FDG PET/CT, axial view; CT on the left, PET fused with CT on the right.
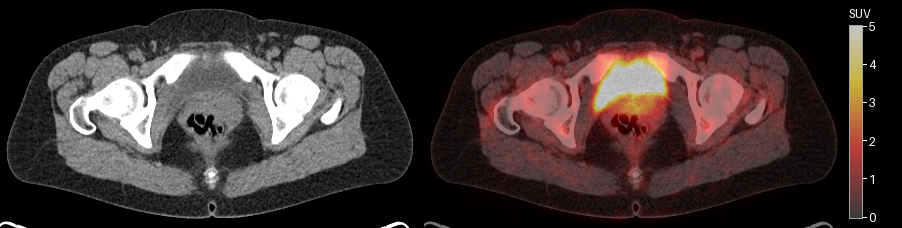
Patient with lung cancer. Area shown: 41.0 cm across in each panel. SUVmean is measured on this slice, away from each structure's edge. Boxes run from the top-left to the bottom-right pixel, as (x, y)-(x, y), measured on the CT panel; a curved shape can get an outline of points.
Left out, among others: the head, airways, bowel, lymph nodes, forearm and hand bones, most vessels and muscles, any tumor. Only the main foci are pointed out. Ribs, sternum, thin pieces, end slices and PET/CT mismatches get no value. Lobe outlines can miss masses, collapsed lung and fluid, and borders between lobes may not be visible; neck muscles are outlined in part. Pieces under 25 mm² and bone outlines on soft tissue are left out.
The slice passes through the pelvis.
The urinary bladder is at (173, 59)-(242, 98), peak above SUV 5, the top of the scale. Left femoral artery: (272, 48)-(279, 56). Right femoral artery at (129, 51)-(137, 59). The left femoral vein is at (266, 51)-(272, 59). Right femoral vein at (137, 54)-(143, 59). The left gluteus maximus is at outline (352, 116) (356, 117) (362, 140) (359, 152) (354, 155) (242, 195) (232, 195) (227, 189) (233, 173) (299, 145), SUVmean 0.4. Right gluteus maximus (60, 131)-(191, 193): SUVmean 0.5. Left iliopsoas (283, 48)-(313, 72): SUVmean 0.5. The right iliopsoas is at (101, 56)-(128, 75), SUVmean 0.6. The left acetabulum, superior pubic ramus and ischium are at outline (223, 51) (242, 53) (253, 65) (276, 76) (271, 83) (272, 102) (302, 117) (276, 144) (272, 144) (272, 119) (264, 101) (263, 82) (257, 75) (246, 81) (233, 72) (218, 59), SUVmean 1.4. Right acetabulum, superior pubic ramus and ischium, outline (178, 53) (199, 56) (174, 81) (167, 82) (163, 75) (158, 75) (152, 83) (156, 104) (149, 123) (151, 145) (144, 147) (121, 124) (121, 120) (146, 107) (149, 97) (143, 80), SUVmean 1.3. The coccyx or lowest sacrum is at (207, 171)-(214, 182). The left femur is at (275, 74)-(319, 116) and (322, 99)-(340, 123), SUVmean 0.9. Right femur, (70, 78)-(143, 133), SUVmean 0.8.